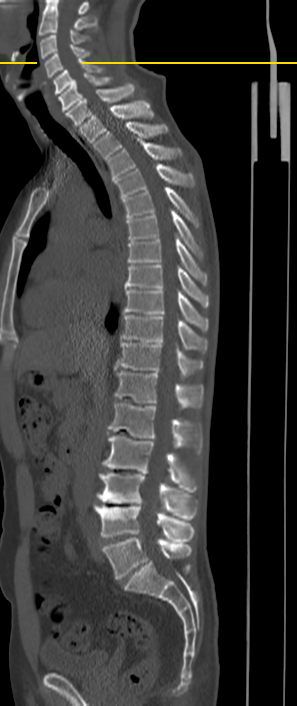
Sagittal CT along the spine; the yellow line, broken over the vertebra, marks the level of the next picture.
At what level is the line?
The slice is at C4.
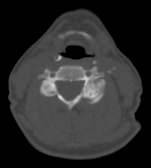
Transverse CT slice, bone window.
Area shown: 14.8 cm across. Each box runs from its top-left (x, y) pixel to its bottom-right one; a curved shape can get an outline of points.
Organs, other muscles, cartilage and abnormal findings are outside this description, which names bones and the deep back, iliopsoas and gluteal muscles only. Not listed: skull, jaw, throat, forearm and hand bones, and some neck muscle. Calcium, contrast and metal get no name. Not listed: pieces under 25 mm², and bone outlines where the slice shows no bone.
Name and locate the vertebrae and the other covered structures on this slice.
C4 at (37, 66) to (104, 101). The part of C5 is at (57, 96) to (80, 107).